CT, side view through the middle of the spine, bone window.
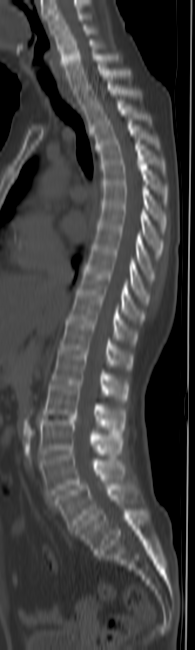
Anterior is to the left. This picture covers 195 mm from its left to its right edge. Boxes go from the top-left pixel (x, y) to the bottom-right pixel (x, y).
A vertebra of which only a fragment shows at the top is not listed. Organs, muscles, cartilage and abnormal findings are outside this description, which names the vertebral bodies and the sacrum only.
Vertebral bodies, top to bottom:
C2: (40, 0) to (59, 19) (only partly shown)
C3: (48, 15) to (65, 30)
C4: (56, 30) to (71, 44)
C5: (61, 45) to (78, 59)
C6: (65, 60) to (81, 74)
C7: (69, 74) to (87, 90)
T1: (78, 90) to (96, 105)
T2: (87, 108) to (105, 125)
T3: (94, 125) to (114, 144)
T4: (100, 145) to (121, 164)
T5: (103, 165) to (125, 184)
T6: (103, 185) to (126, 204)
T7: (100, 205) to (125, 226)
T8: (94, 225) to (121, 249)
T9: (88, 250) to (114, 274)
T10: (79, 275) to (109, 295)
T11: (70, 300) to (100, 324)
T12: (61, 325) to (91, 350)
L1: (54, 355) to (86, 384)
L2: (45, 390) to (78, 416)
L3: (40, 420) to (74, 450)
L4: (40, 455) to (78, 491)
L5: (58, 485) to (94, 524)
Sacrum and coccyx: (78, 510) to (171, 634)